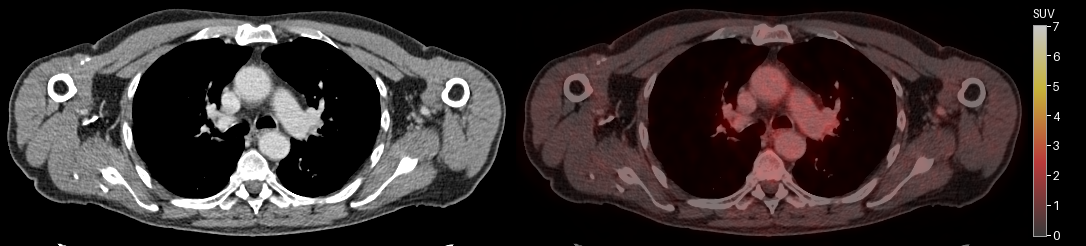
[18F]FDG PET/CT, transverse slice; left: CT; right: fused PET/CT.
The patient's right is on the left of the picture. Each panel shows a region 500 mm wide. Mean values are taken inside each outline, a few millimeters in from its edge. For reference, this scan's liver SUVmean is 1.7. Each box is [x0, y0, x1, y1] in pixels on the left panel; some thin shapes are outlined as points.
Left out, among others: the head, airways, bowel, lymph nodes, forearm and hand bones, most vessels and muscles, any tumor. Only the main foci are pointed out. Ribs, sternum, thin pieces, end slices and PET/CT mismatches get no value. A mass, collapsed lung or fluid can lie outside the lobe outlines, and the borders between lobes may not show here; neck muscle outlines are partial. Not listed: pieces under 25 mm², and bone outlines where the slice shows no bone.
Chest.
Outlined structures:
- Left lower lobe: [277, 139, 360, 197]; SUVmean 0.4, well below the liver
- Right lower lobe: [147, 138, 243, 197]; SUVmean 0.3, well below the liver
- Left upper lobe: [263, 38, 379, 163]; SUVmean 0.3, well below the liver
- Right upper lobe: [134, 39, 250, 163]; SUVmean 0.3, well below the liver
- Aorta: [235, 67, 271, 100] and [258, 130, 290, 158]; SUVmean 1.3, below the liver
- Pulmonary artery: [274, 90, 307, 137]; SUVmean 1.3, below the liver
- Left deep back muscles: [261, 204, 297, 221]; SUVmean 0.6
- Right deep back muscles: [215, 202, 251, 221]; SUVmean 0.7
- Left humerus: [442, 78, 468, 106]; SUVmean 0.3
- Right humerus: [48, 73, 75, 101]; SUVmean 0.4
- Left scapula: outline 405,157 416,159 409,171 396,176 370,201 357,206 351,204 372,195 392,176
- Right scapula: outline 107,167 112,167 118,172 141,202 146,205 155,205 156,208 152,210 140,205 125,186 108,182 103,175 103,169; SUVmean 0.5
- Sternum: [236, 25, 275, 44]
- Vertebrae (parts of two levels): [235, 151, 271, 181] and [237, 185, 248, 197] and [260, 185, 271, 195] and [248, 196, 267, 212] and [271, 196, 288, 206] and [220, 199, 234, 207]; SUVmean 1.3
- Right ribs: [127, 75, 139, 98] and [124, 124, 131, 149] and [137, 167, 151, 187] and outline 232,176 236,178 236,188 214,206 181,206 172,201 215,196 227,188
- Left ribs: [322, 35, 337, 47] and [377, 78, 385, 95] and [381, 111, 388, 130] and [371, 145, 382, 167] and outline 273,175 275,181 286,190 311,199 325,199 337,195 355,181 359,183 342,200 293,204 271,187 269,182